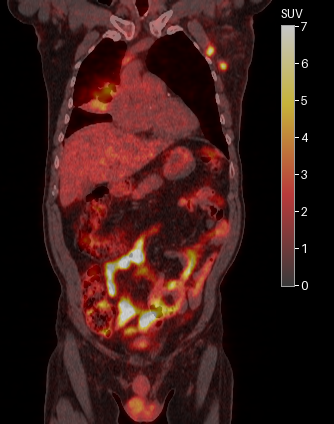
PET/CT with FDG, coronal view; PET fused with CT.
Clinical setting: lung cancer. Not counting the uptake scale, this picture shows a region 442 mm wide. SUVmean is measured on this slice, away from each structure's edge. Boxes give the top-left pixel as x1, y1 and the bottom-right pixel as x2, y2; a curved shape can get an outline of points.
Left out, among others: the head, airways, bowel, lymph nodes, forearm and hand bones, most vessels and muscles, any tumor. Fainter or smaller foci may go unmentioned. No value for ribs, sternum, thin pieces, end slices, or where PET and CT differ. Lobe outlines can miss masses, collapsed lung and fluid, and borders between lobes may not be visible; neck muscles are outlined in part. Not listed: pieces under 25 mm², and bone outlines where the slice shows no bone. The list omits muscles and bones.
The plane lies in the front part of the trunk.
Gallbladder x1=77 y1=180 x2=94 y2=198: SUVmean 1.5, below the liver. Liver x1=59 y1=124 x2=169 y2=205: SUVmean 2.1. Right lower lobe x1=65 y1=109 x2=111 y2=136: SUVmean 0.5, well below the liver. The right middle lobe is at x1=73 y1=83 x2=100 y2=108. Left upper lobe, x1=148 y1=32 x2=226 y2=151, SUVmean 0.4, well below the liver. Right upper lobe x1=75 y1=39 x2=125 y2=87: SUVmean 0.7, well below the liver. Pancreas x1=131 y1=173 x2=161 y2=198: SUVmean 1.7, below the liver. Stomach x1=163 y1=146 x2=194 y2=179 and x1=125 y1=186 x2=130 y2=190: SUVmean 1.8, similar to the liver. The left thyroid lobe is at x1=148 y1=2 x2=154 y2=14. The right thyroid lobe is at x1=129 y1=4 x2=139 y2=20. The myocardium is at outline 159,96 182,99 191,107 198,120 198,125 189,136 171,140 154,134 147,119 148,113 153,114 160,128 167,133 182,133 192,127 192,116 180,104 170,102 164,106 159,106 156,102, SUVmean 1.1, below the liver. The right atrium is at x1=110 y1=90 x2=144 y2=132, SUVmean 1.6, below the liver. The left ventricle is at x1=148 y1=101 x2=191 y2=132, SUVmean 1.5, below the liver. Right ventricle: x1=142 y1=114 x2=149 y2=130. The aorta is at x1=121 y1=60 x2=149 y2=106, SUVmean 1.8, similar to the liver. The portal and splenic vein is at x1=112 y1=163 x2=116 y2=168. The main pulmonary artery is at x1=142 y1=73 x2=164 y2=97, SUVmean 1.7, below the liver.
Focal uptake in the chest, left of the midline, at x1=205 y1=45 x2=213 y2=55: peak SUV 6.6 in this picture. There is a focus of increased uptake in the chest, left of the midline (peak SUV 6.2 in this picture), at x1=219 y1=62 x2=226 y2=70. A focus of increased uptake lies in the chest, right of the midline, next to the right middle lobe and the right upper lobe, at x1=90 y1=83 x2=114 y2=110; peak SUV 4.4 in this picture. Focal uptake in the chest, right of the midline, next to the aorta, at x1=125 y1=58 x2=128 y2=61: peak SUV 3.2 in this picture.
Further areas of uptake in the abdomen or pelvis: x1=118 y1=298 x2=177 y2=329, x1=104 y1=238 x2=144 y2=295, x1=183 y1=251 x2=194 y2=279, x1=167 y1=281 x2=175 y2=288, x1=98 y1=302 x2=106 y2=307 and x1=126 y1=328 x2=134 y2=333; brightest of these: peak above SUV 7, the top of the scale.